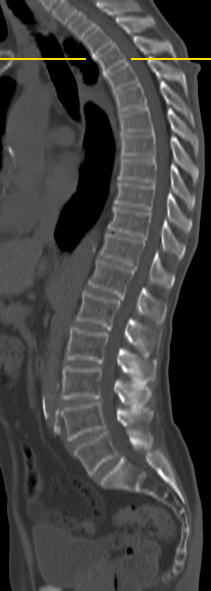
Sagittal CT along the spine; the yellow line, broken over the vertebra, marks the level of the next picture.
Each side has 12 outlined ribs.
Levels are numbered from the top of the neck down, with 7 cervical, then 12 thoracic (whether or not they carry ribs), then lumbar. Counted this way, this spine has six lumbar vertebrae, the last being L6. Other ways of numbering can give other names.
The line runs through the body of T4.
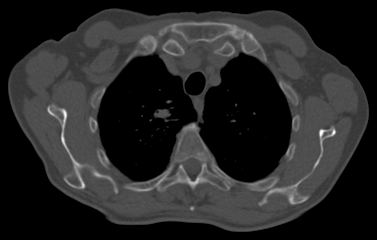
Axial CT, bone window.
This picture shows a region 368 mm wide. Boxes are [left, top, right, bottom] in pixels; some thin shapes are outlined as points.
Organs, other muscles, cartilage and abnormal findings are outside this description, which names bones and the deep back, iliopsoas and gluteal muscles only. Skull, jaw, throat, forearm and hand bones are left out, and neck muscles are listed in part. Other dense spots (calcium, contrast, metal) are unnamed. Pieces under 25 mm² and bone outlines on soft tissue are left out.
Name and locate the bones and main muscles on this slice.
Structures:
- T4: [175, 125, 209, 161]
- Part of T5: outline 203,163 207,171 226,183 228,190 209,182 198,182 193,188 186,182 175,182 165,190 158,190 161,182 173,177 180,165 194,182
- Left rib 1: [231, 25, 266, 62]
- Left rib 2: [280, 82, 297, 105]
- Left rib 3: [292, 115, 299, 130]
- Left rib 4: [286, 143, 294, 161]
- Left rib 5: [243, 177, 277, 190] and [209, 157, 232, 184]
- Right rib 1: [132, 30, 165, 56]
- Right rib 2: [90, 88, 103, 107]
- Right rib 3: [89, 117, 97, 131]
- Right rib 4: [97, 149, 109, 167]
- Right rib 5: outline 174,160 175,167 168,177 151,190 133,190 126,187 132,183 154,180 167,171
- Sternum: [165, 22, 231, 42]
- Left clavicle: [215, 41, 234, 55]
- Right clavicle: [161, 37, 184, 55]
- Left scapula: outline 331,127 335,133 323,141 318,164 298,187 307,198 291,204 283,195 274,193 261,204 267,188 291,185 311,171 320,153 319,130
- Right scapula: outline 50,104 66,110 64,137 73,157 110,176 117,186 116,191 109,180 92,176 85,167 82,172 84,188 73,187 65,180 72,166 60,139 60,123 47,111
- Left paraspinal muscles: [197, 185, 223, 204]
- Right paraspinal muscles: [160, 185, 188, 204]